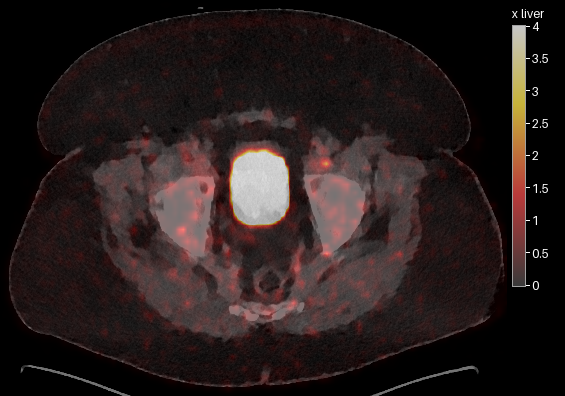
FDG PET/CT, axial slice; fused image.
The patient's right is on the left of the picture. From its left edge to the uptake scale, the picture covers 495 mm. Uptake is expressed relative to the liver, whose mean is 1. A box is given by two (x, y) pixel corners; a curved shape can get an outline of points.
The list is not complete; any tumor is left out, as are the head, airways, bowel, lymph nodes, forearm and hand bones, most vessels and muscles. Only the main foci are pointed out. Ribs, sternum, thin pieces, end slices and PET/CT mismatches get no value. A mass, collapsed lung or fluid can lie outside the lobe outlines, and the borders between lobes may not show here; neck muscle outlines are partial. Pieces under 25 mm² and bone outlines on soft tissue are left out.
Pelvis.
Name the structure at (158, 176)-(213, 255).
Right ilium and acetabulum, mean uptake 0.4 times the liver's.
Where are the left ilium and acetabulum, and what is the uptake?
At (303, 175)-(364, 253); mean uptake 0.4 times the liver's.
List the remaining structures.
Right gluteus maximus: (119, 257)-(231, 335); mean uptake 0.2 times the liver's
Right iliopsoas: (156, 151)-(194, 176); mean uptake 0.2 times the liver's
Right external iliac or femoral artery: (179, 142)-(195, 153)
Left gluteus maximus: (298, 243)-(411, 330); mean uptake 0.2 times the liver's
Right femur: (164, 193)-(186, 217)
Urinary bladder: (231, 141)-(286, 215); peak above 4 times the liver's mean, the top of the scale
Left external iliac or femoral vein: (306, 152)-(322, 171)
Left external iliac or femoral artery: (323, 140)-(334, 159)
Right gluteus medius: (102, 177)-(143, 256); mean uptake 0.2 times the liver's
Right gluteus minimus: outline (136, 195) (140, 197) (149, 219) (165, 232) (169, 241) (156, 239) (136, 221) (133, 216); mean uptake 0.2 times the liver's
Left gluteus medius: (363, 182)-(412, 250); mean uptake 0.2 times the liver's
Right external iliac or femoral vein: (193, 149)-(211, 170)
Left gluteus minimus: (360, 171)-(391, 236); mean uptake 0.2 times the liver's
Sacrum: (228, 302)-(302, 319); mean uptake 0.4 times the liver's
Left iliopsoas: (326, 145)-(372, 173); mean uptake 0.2 times the liver's